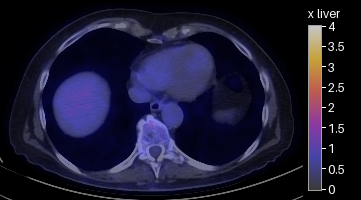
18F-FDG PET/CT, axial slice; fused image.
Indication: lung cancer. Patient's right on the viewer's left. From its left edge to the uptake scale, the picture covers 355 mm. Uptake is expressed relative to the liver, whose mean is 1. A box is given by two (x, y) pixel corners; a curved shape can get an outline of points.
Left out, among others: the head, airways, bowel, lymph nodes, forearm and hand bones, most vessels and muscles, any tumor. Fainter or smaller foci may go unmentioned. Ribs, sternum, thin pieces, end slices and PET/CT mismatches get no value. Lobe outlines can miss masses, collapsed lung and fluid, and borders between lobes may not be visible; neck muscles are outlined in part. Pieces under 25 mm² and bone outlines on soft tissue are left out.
Level of the lung bases and upper abdomen.
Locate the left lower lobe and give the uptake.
At (176, 52)-(264, 163); mean uptake 0.2 times the liver's.
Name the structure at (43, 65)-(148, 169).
Right lower lobe, mean uptake 0.3 times the liver's.
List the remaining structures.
Right ribs: (58, 32)-(82, 52) and (40, 71)-(47, 90) and (40, 108)-(45, 129) and outline (136, 144) (140, 150) (132, 162) (124, 168) (114, 172) (110, 171) (129, 157) and (56, 153)-(84, 175)
Vertebrae (parts of two levels): (138, 119)-(181, 163) and (150, 163)-(159, 176); mean uptake 0.9 times the liver's
Right atrium: (132, 71)-(152, 90)
Right ventricle: (142, 45)-(188, 88); mean uptake 0.7 times the liver's
Left upper lobe: (190, 33)-(239, 68); mean uptake 0.1 times the liver's
Right deep back muscles: (118, 164)-(152, 181); mean uptake 0.3 times the liver's
Left deep back muscles: (160, 162)-(196, 179); mean uptake 0.3 times the liver's
Left ribs: (235, 42)-(251, 59) and (260, 74)-(268, 91) and (262, 106)-(267, 125) and (240, 140)-(258, 160) and outline (172, 141) (185, 155) (202, 164) (212, 166) (214, 169) (199, 168) (183, 160) (171, 149) (170, 145)
Left ventricle: (180, 49)-(208, 89); mean uptake 0.5 times the liver's
Right middle lobe: (52, 28)-(142, 69); mean uptake 0.2 times the liver's
Myocardium: outline (191, 44) (203, 45) (211, 52) (213, 70) (207, 85) (198, 95) (190, 99) (179, 99) (168, 91) (167, 86) (180, 56)
Inferior vena cava: (129, 87)-(150, 103)
Spleen: (213, 110)-(232, 121)
Aorta: (161, 102)-(183, 127); mean uptake 0.7 times the liver's
Liver: (53, 74)-(107, 135); here 0.9 times the whole liver's mean